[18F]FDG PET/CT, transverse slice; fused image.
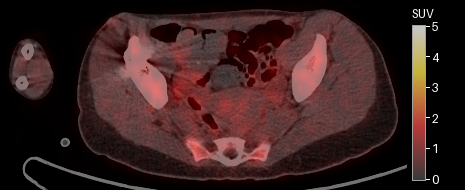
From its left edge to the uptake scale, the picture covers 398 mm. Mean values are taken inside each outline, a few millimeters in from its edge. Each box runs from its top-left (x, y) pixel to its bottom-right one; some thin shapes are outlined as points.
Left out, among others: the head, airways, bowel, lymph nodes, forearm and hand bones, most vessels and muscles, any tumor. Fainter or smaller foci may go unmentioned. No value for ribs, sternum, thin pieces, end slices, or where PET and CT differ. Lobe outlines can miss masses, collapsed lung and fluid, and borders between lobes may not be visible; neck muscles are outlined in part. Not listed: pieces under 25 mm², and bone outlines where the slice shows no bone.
The slice passes through the pelvis.
[{"structure": "left gluteus maximus", "location": "outline (371, 86) (370, 105) (359, 119) (311, 140) (288, 156) (272, 159) (271, 149) (275, 143) (301, 120) (347, 103)", "uptake": "SUVmean 0.5"}, {"structure": "right gluteus maximus", "location": "outline (97, 94) (120, 111) (173, 135) (188, 149) (193, 160) (185, 162) (124, 136) (98, 110)", "uptake": "SUVmean 0.5"}, {"structure": "left gluteus medius", "location": "(308, 31) to (371, 111)", "uptake": "SUVmean 0.5"}, {"structure": "right gluteus medius", "location": "outline (98, 54) (125, 93) (150, 116) (118, 107) (95, 91) (94, 63)", "uptake": "SUVmean 0.5"}, {"structure": "left gluteus minimus", "location": "(320, 34) to (342, 91)", "uptake": "SUVmean 0.5"}, {"structure": "right gluteus minimus", "location": "outline (115, 64) (119, 64) (127, 72) (142, 99) (138, 99) (124, 87) (115, 71) and (112, 31) to (120, 42)"}, {"structure": "left iliopsoas", "location": "(278, 14) to (330, 65)", "uptake": "SUVmean 0.6"}, {"structure": "right iliopsoas", "location": "(132, 20) to (171, 71)", "uptake": "SUVmean 0.6"}, {"structure": "left ilium", "location": "(292, 34) to (326, 101)", "uptake": "SUVmean 1.1"}, {"structure": "right ilium", "location": "(124, 36) to (166, 107)", "uptake": "SUVmean 1.1"}, {"structure": "sacrum", "location": "(186, 139) to (269, 165)", "uptake": "SUVmean 1.0"}]